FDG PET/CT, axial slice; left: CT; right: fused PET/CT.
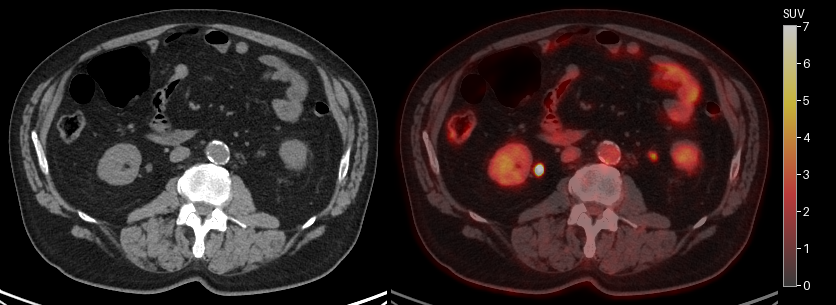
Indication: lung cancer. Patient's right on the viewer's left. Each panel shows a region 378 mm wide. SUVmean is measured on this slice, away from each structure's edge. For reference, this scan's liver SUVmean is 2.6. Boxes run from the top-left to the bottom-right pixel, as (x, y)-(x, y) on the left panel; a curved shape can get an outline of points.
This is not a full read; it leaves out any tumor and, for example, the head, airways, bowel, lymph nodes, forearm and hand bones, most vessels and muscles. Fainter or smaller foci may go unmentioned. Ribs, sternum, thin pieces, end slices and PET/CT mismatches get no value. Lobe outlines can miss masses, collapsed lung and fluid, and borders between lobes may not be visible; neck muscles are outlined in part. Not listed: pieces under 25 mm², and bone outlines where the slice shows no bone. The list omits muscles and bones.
Abdomen.
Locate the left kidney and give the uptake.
At (279, 140)-(306, 168); SUVmean 2.8, similar to the liver.
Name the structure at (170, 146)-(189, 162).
Inferior vena cava, SUVmean 1.9, below the liver.
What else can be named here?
Right kidney: (98, 143)-(141, 184); SUVmean 3.0, above the liver
Aorta: (206, 142)-(229, 162); SUVmean 2.2, below the liver
Increased uptake in or close to the right kidney lies at (143, 164)-(152, 175); peak above SUV 7, the top of the scale.